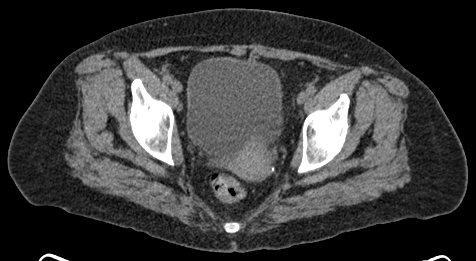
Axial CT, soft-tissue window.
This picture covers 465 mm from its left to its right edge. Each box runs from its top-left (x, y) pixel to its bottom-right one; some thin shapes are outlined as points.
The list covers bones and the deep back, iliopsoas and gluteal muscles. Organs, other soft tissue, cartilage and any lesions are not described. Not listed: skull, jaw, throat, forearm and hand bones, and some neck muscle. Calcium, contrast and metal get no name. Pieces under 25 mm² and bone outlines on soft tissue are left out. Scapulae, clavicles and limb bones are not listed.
Pelvis.
| Structure | Location |
|---|---|
| left hip bone | (298, 93) to (348, 171) |
| right hip bone | (130, 80) to (172, 165) |
| coccyx or lowest sacrum | (224, 223) to (239, 231) |
| left gluteus maximus | (267, 163) to (403, 223) |
| right gluteus maximus | outline (76, 138) (83, 141) (93, 157) (134, 170) (147, 180) (191, 201) (199, 210) (199, 222) (169, 216) (84, 182) (70, 165) (69, 150) |
| left gluteus medius | (352, 92) to (399, 169) |
| right gluteus medius | (79, 78) to (115, 152) |
| left gluteus minimus | outline (361, 92) (368, 92) (371, 97) (368, 125) (351, 156) (338, 165) (355, 119) (355, 101) |
| right gluteus minimus | outline (113, 73) (122, 83) (123, 109) (129, 128) (142, 149) (140, 151) (127, 145) (107, 108) (107, 87) |
| left iliopsoas | (304, 70) to (359, 109) |
| right iliopsoas | (126, 60) to (172, 103) |